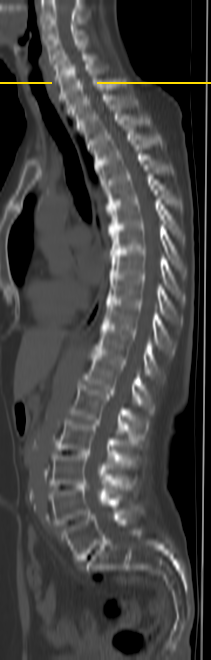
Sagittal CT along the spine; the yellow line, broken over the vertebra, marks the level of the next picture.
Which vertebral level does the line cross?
The slice is at C6.
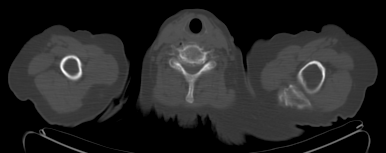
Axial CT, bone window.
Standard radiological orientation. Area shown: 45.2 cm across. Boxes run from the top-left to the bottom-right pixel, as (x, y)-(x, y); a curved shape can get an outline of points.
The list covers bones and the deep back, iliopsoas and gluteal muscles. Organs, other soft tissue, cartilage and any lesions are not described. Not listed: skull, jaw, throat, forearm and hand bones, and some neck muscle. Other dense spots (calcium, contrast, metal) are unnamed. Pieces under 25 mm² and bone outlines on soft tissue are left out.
[{"structure": "C6", "location": "(169, 45)-(217, 64)"}, {"structure": "part of C7", "location": "outline (171, 58) (175, 60) (173, 62) (174, 64) (180, 64) (188, 74) (193, 75) (193, 100) (191, 102) (186, 100) (189, 91) (187, 77) (178, 67) (173, 67) (169, 64) and (204, 61)-(215, 71)"}, {"structure": "left clavicle", "location": "(280, 92)-(283, 99)"}, {"structure": "left humerus", "location": "(298, 60)-(324, 93)"}, {"structure": "right humerus", "location": "(59, 54)-(81, 79)"}, {"structure": "left scapula", "location": "(283, 85)-(309, 107)"}, {"structure": "left paraspinal muscles (part)", "location": "(197, 78)-(212, 97)"}, {"structure": "right paraspinal muscles (part)", "location": "(162, 74)-(183, 96)"}]